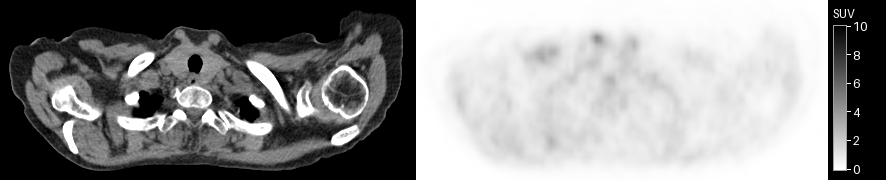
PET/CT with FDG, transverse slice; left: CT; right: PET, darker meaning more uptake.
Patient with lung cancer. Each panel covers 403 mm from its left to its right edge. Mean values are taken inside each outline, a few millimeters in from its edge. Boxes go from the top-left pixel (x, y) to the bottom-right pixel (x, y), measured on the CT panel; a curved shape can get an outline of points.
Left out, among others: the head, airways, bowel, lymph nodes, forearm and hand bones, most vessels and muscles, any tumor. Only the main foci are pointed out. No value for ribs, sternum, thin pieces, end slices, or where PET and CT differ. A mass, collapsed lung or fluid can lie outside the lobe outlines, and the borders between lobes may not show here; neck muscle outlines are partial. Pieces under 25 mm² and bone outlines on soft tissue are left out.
Level of the thoracic inlet.
On this slice:
- Left upper lobe: (241, 101) to (255, 119)
- Right upper lobe: (138, 94) to (160, 116)
- Left thyroid lobe: (197, 46) to (218, 81); SUVmean 1.9
- Right thyroid lobe: (173, 44) to (196, 76); SUVmean 1.8
- Left deep back muscles: (199, 129) to (226, 151); SUVmean 0.9
- Right deep back muscles: (159, 126) to (189, 148); SUVmean 1.4
- Left clavicle: outline (246, 61) (258, 63) (270, 72) (289, 110) (282, 107) (267, 86) (247, 66); SUVmean 0.7
- Right clavicle: (128, 52) to (154, 77); SUVmean 1.5
- Left humerus: (321, 65) to (367, 118); SUVmean 0.6
- Right humerus: (53, 81) to (67, 90)
- Left scapula: (296, 88) to (327, 119) and (332, 125) to (358, 145); SUVmean 0.9
- Right scapula: outline (68, 86) (80, 101) (101, 109) (92, 120) (78, 119) (74, 123) (72, 138) (76, 152) (70, 149) (62, 132) (70, 117) (65, 111) (55, 108) (51, 100) (54, 91); SUVmean 1.0
- Vertebrae (parts of two levels): (176, 86) to (210, 107) and (159, 109) to (184, 131) and (202, 111) to (227, 133); SUVmean 1.7
- Right ribs: (125, 92) to (138, 103) and (118, 115) to (164, 130)
- Left ribs: (249, 95) to (263, 108) and outline (218, 110) (246, 123) (269, 123) (271, 128) (263, 134) (236, 130) (220, 116)
Focal uptake in the lower neck or upper chest, near the midline, next to the right thyroid lobe, at (178, 35) to (185, 42): peak SUV 4.5 in this picture.